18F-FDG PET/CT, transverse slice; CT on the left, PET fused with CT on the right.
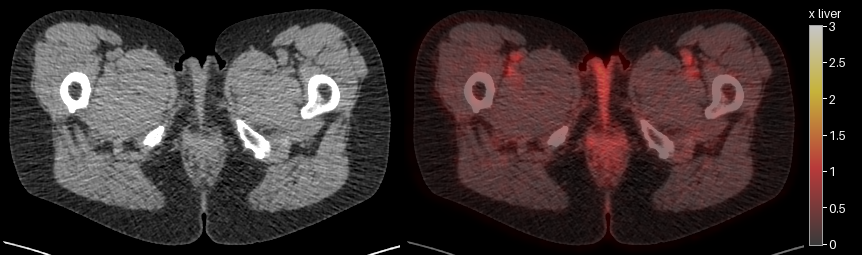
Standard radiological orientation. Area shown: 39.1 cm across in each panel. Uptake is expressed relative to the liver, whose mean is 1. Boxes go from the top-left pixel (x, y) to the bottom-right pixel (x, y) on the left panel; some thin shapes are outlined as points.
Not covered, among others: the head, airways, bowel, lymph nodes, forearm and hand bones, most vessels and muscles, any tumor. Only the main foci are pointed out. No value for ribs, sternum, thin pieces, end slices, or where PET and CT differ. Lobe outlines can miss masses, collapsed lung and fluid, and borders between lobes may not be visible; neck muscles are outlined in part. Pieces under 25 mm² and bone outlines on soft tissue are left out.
Pelvis.
| Structure | Location | Uptake |
|---|---|---|
| left gluteus maximus | (252, 125) to (345, 209) | mean uptake 0.2 times the liver's |
| right gluteus maximus | (55, 130) to (161, 207) | mean uptake 0.2 times the liver's |
| left ischium | (234, 117) to (270, 158) | mean uptake 0.3 times the liver's |
| right ischium | (142, 125) to (164, 149) | - |
| left femur | (301, 74) to (339, 118) | mean uptake 0.3 times the liver's |
| right femur | (60, 71) to (90, 111) | mean uptake 0.3 times the liver's |